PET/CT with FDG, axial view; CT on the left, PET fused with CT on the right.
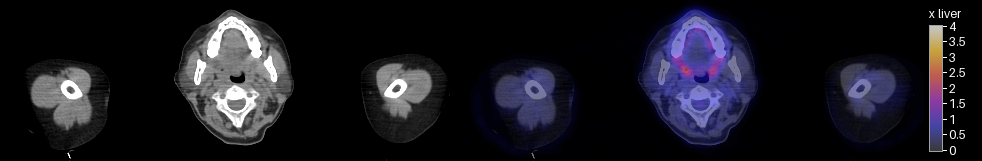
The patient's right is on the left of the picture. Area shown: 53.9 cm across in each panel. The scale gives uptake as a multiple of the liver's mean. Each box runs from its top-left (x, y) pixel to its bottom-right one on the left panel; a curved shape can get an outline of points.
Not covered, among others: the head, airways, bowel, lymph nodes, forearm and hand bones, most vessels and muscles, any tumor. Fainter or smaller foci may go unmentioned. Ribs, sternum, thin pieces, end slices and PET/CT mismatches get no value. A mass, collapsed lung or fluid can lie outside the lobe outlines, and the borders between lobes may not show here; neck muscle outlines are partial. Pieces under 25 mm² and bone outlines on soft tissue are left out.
Level of the upper cervical spine.
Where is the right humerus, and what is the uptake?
At (61, 81) to (81, 98); about 0.4 x liver.
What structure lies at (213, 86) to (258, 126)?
Cervical vertebra.
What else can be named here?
Left humerus: (385, 79) to (406, 97); about 0.4 x liver
A focus of increased uptake lies at the level of the upper neck, right of the midline, in front of the spine, at (210, 56) to (227, 75); up to 2.4 x liver. A focus of increased uptake lies at the level of the upper neck, left of the midline, in front of the spine, at (244, 59) to (257, 76); up to 2.0 x liver.